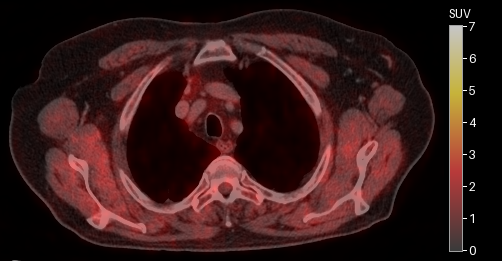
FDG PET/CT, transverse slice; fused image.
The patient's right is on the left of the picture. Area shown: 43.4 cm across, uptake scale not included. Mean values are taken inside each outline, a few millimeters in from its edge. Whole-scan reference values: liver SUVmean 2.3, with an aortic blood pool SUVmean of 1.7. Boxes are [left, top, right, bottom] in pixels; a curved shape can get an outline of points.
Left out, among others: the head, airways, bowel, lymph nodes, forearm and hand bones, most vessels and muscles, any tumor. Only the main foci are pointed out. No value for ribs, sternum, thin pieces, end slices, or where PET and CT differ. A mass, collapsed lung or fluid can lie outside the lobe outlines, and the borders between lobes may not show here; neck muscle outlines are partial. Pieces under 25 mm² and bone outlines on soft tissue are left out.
Thoracic level.
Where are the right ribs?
Outline 160,63 164,65 142,92 129,128 120,130 120,117 126,103 142,80 and outline 120,171 157,208 169,208 186,199 200,184 204,174 207,185 187,207 167,213 151,210 137,201 126,188.
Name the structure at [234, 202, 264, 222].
Left deep back muscles, SUVmean about 1.1.
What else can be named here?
Vertebrae (parts of two levels): [207, 155, 241, 173] and outline 220,179 236,179 238,180 238,184 242,188 250,189 251,191 255,192 256,195 261,199 261,202 259,204 256,204 255,202 250,201 249,199 240,198 239,196 237,196 232,201 230,201 228,199 231,196 231,191 233,190 233,185 229,181 227,181 226,179 223,179 216,186 216,190 221,194 222,199 224,201 222,201 221,199 217,199 216,198 213,199 212,201 208,202 207,204 203,205 199,210 194,210 193,206 196,204 197,199 200,196 202,196 211,187 211,180 219,180 and [227, 216, 230, 225]; SUVmean about 1.6
Right upper lobe: [128, 75, 218, 201]; SUVmean about 0.4, well below the liver
Right deep back muscles: [190, 203, 222, 225]; SUVmean about 1.3
Left ribs: outline 262,48 275,55 309,86 318,100 319,114 316,116 304,95 286,74 260,56 and outline 328,146 329,156 321,178 301,198 289,202 274,201 263,198 242,182 244,172 270,191 282,194 298,191 310,181
Right scapula: outline 71,155 87,164 88,186 96,199 123,219 142,223 144,231 113,219 103,227 96,227 88,221 98,212 98,207 82,175 69,164; SUVmean about 1.9
Sternum: [195, 41, 234, 64]
Left upper lobe: [227, 66, 318, 190]; SUVmean about 0.4, well below the liver
Left scapula: outline 370,140 375,141 377,147 366,165 361,186 361,195 368,208 357,214 352,201 347,200 327,213 305,221 310,213 330,209 352,189 358,178 357,153; SUVmean about 1.4